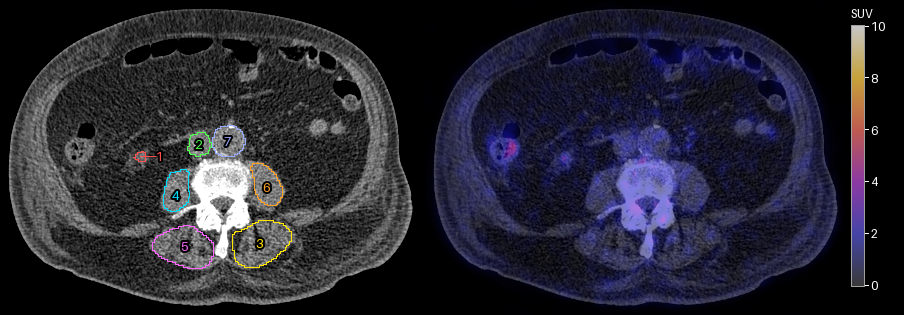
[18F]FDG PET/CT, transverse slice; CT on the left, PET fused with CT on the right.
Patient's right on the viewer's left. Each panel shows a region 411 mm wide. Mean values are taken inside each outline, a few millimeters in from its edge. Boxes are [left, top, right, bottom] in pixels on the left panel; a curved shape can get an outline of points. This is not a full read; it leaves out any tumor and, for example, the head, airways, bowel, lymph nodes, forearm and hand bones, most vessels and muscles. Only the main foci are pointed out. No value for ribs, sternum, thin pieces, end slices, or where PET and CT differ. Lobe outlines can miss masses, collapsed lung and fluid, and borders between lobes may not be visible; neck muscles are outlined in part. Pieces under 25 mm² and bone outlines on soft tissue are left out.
Abdomen.
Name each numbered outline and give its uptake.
1: right kidney
2: IVC, mean SUV 1.5
3: left paraspinal muscles, mean SUV 0.7
4: right psoas muscle, mean SUV 0.9
5: right paraspinal muscles, mean SUV 0.7
6: left psoas muscle, mean SUV 1.0
7: aorta, mean SUV 1.4
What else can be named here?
Vertebrae (parts of two levels): [172, 160, 248, 227] and outline 234,212 239,215 243,225 242,227 232,225 225,229 228,244 225,256 221,256 215,253 215,248 220,242 223,226 227,225 227,217 and [203, 214, 219, 230]; mean SUV 2.0